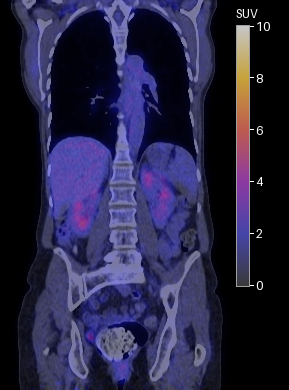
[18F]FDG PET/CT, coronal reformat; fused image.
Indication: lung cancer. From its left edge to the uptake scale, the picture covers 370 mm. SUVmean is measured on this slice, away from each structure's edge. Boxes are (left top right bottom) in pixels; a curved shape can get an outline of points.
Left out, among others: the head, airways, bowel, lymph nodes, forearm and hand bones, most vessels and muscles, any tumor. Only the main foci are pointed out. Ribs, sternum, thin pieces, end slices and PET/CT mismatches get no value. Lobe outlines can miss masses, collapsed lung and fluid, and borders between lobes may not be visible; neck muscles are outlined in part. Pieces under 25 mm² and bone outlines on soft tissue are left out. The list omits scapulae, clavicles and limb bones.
The plane lies in the middle of the trunk.
On this slice:
- Right adrenal gland: (103 167 107 177)
- Left kidney: (144 176 174 218); SUVmean 2.7
- Right kidney: (67 201 92 235) and (91 197 94 203); SUVmean 3.5
- Liver: (51 137 109 218); SUVmean 2.3
- Left lower lobe: (138 81 195 158) and (150 96 153 102) and (146 97 148 100); SUVmean 0.4
- Right lower lobe: (49 67 118 155); SUVmean 0.3
- Left upper lobe: (127 11 187 83); SUVmean 0.3
- Right upper lobe: (51 11 115 78); SUVmean 0.3
- Spleen: (159 146 196 201) and (154 142 172 158); SUVmean 1.6
- Stomach: (147 146 165 173)
- Aorta: (126 56 144 153); SUVmean 2.0
- Pulmonary artery: (142 75 155 93)
- Left deep back muscles: (124 0 133 5)
- Right deep back muscles: (98 0 111 6)
- Left gluteus maximus: (182 371 198 389) and (197 322 207 342); SUVmean 0.7
- Right gluteus maximus: (34 291 51 351) and (39 356 59 389); SUVmean 0.7
- Left gluteus medius: (181 259 206 335); SUVmean 0.9
- Right gluteus medius: (46 255 65 312); SUVmean 0.9
- Left psoas: (136 186 157 267); SUVmean 0.9
- Left iliopsoas: (162 261 181 280); SUVmean 1.0
- Right psoas: (86 189 107 260); SUVmean 1.1
- Right iliacus: (70 259 81 271)
- Left hip bone: outline 194,251 199,251 200,254 190,266 178,289 178,297 176,298 176,342 170,351 168,363 164,370 156,380 151,380 149,371 156,359 158,341 167,320 167,313 163,305 163,289 167,285 175,285 179,282 185,271 186,262; SUVmean 0.9
- Right hip bone: outline 54,247 61,249 69,262 71,271 76,276 81,276 81,293 84,299 74,306 72,310 69,310 67,305 67,272 62,259 53,252 and (68 321 87 378); SUVmean 0.9
- Sacrum: (82 264 143 297); SUVmean 1.2
- Vertebrae (parts of 12 levels): (111 0 124 6) and (119 0 137 12) and (96 2 114 14) and (108 13 128 33) and (113 34 126 46) and (114 47 124 61) and (116 131 126 145) and (114 148 131 162) and (110 165 134 183) and (108 187 136 203) and (109 208 136 226) and (109 229 136 248) and (104 249 140 267); SUVmean 1.3
- Right ribs: (68 7 83 21) and (55 32 61 42) and (49 47 53 57) and (48 64 50 72) and (46 79 50 89) and (48 94 50 106) and (48 112 51 125) and (48 135 50 147) and (48 163 50 173) and (49 197 51 205)
- Left ribs: (154 6 165 14) and (129 15 132 20) and (172 22 180 33) and (180 37 186 48) and (185 52 188 61) and (187 67 191 80) and (188 88 191 100) and (189 111 192 125) and (194 139 196 151) and (197 169 200 179) and (197 202 200 211)
Increased uptake in or close to the left kidney lies at (163 193 165 196); peak SUV 4.2 in this picture. Increased uptake in or close to the right kidney lies at (77 204 79 207) and (79 219 84 226); brightest of these: peak SUV 4.6 in this picture.